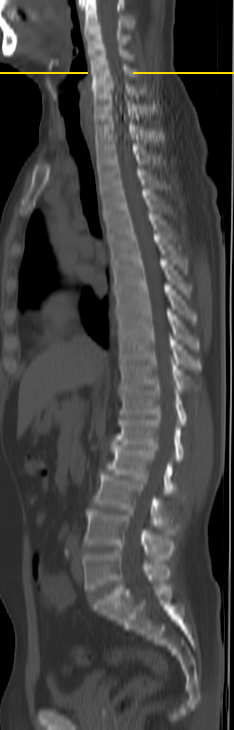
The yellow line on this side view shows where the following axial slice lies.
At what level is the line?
The line runs through the body of C5.
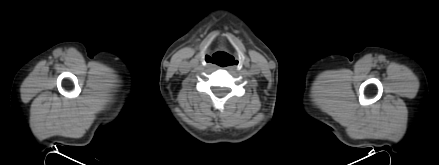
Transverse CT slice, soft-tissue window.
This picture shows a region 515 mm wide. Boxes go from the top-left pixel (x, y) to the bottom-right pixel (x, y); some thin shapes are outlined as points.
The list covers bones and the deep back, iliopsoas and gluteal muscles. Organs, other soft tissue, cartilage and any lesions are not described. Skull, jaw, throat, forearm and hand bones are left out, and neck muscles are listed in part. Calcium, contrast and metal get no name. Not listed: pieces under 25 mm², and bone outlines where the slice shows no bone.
Structures:
- C5 vertebra: (197, 70) to (245, 111)
- Left humerus: (359, 78) to (382, 105)
- Right humerus: (57, 72) to (79, 97)